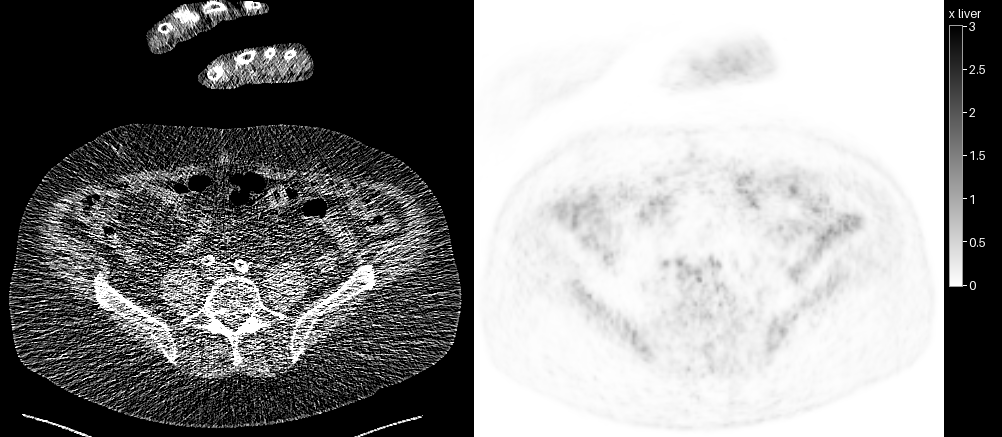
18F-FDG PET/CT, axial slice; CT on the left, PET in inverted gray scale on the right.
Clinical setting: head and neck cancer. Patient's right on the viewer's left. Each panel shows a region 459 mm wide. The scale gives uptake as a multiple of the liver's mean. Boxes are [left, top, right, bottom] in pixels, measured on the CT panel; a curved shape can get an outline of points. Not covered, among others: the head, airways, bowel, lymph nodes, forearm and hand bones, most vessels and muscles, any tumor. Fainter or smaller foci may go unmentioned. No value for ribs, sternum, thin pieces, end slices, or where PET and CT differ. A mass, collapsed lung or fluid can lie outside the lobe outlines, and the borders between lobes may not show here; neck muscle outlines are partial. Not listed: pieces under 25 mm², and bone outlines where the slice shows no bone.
Lower abdomen, at the iliac crests.
Left common iliac artery at [235, 260, 249, 272]. The right iliac artery is at [201, 255, 214, 266]. Left common iliac vein at [215, 263, 231, 272]. Right common iliac vein at [201, 269, 215, 280]. The left paraspinal muscles are at [243, 338, 285, 374], about 0.2 x liver. Right paraspinal muscles [181, 337, 231, 376]: about 0.2 x liver. Left gluteus medius, [307, 298, 362, 343], about 0.1 x liver. Right gluteus medius, [113, 318, 154, 348], about 0.2 x liver. Left psoas muscle [264, 263, 305, 306]: about 0.1 x liver. Right psoas muscle, [161, 269, 201, 311], about 0.2 x liver. Left iliac bone outline 367,263 376,273 374,286 322,315 311,326 304,339 303,351 294,362 289,346 296,319 336,291 355,270: about 0.4 x liver. The right iliac bone is at outline 98,274 124,298 169,327 176,347 174,363 165,357 142,326 104,308 97,301 93,283, about 0.5 x liver. Vertebra, outline 230,277 249,280 261,302 283,315 282,319 267,322 237,338 240,358 237,363 233,361 233,347 226,336 213,333 204,326 182,322 203,307 219,280, about 0.3 x liver.